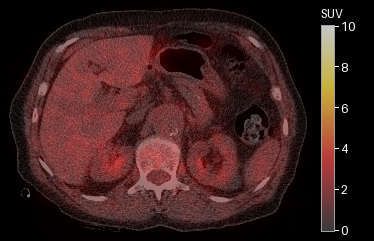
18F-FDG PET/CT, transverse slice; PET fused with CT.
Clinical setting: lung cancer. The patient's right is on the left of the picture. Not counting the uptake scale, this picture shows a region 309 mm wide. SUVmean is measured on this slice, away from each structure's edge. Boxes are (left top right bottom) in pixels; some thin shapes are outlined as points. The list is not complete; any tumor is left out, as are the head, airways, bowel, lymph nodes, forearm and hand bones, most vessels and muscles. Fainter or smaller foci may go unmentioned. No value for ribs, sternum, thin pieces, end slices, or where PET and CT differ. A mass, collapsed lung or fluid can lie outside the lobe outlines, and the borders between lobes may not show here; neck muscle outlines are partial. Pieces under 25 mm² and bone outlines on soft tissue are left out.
Abdominal level.
On this slice:
Left adrenal gland: (190 117 203 127)
Left kidney: (187 136 238 188); SUVmean 2.0
Right kidney: (90 145 132 181); SUVmean 2.4
Liver: (39 36 152 184); SUVmean 1.9
Pancreas: outline 178,77 188,80 203,92 212,112 205,124 199,121 193,111 189,88 175,81; SUVmean 1.7
Spleen: (244 139 278 185); SUVmean 1.8
Stomach: (149 46 225 96); SUVmean 0.8
Aorta: (152 103 183 133); SUVmean 1.6
Inferior vena cava: (127 109 143 122)
Portal and splenic vein: (92 94 132 113) and (178 86 191 105); SUVmean 1.7
Left deep back muscles: (164 191 226 219); SUVmean 1.1
Right deep back muscles: (92 194 154 218); SUVmean 1.2
Vertebra: (129 139 188 199); SUVmean 2.4
Right ribs: (39 82 46 95) and (33 108 37 121) and (39 159 52 175) and (82 194 105 199)
Left ribs: (273 88 280 99) and (283 119 288 133) and (256 177 269 188) and (212 196 231 201)